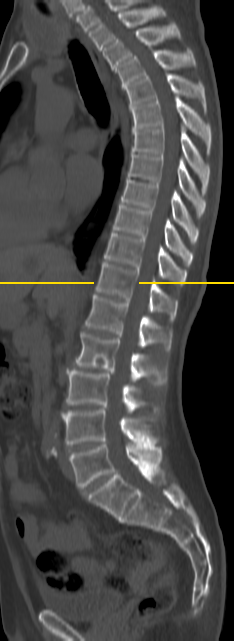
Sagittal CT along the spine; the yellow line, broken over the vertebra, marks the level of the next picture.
The line runs through the body of T12.
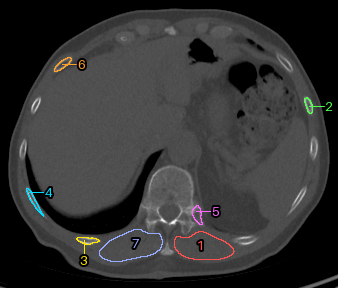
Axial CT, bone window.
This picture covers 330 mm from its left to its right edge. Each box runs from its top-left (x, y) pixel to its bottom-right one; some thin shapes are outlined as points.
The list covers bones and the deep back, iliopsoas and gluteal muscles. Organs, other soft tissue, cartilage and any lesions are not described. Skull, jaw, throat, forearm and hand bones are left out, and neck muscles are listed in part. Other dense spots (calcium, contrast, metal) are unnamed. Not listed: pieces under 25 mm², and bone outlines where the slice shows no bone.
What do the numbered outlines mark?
1: left paraspinal muscles
2: left rib 8
3: right rib 11
4: right rib 10
5: left rib 12
6: right rib 7
7: right paraspinal muscles
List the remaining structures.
Part of T11: (161, 244) to (172, 254)
T12: (144, 166) to (193, 233)
Left rib 7: (277, 54) to (292, 72)
Left rib 9: (310, 138) to (317, 159)
Left rib 10: (289, 188) to (305, 213)
Left rib 11: (232, 237) to (256, 244)
Right rib 8: (31, 97) to (40, 113)
Right rib 9: (19, 140) to (26, 159)
Right rib 12: (141, 204) to (145, 212)